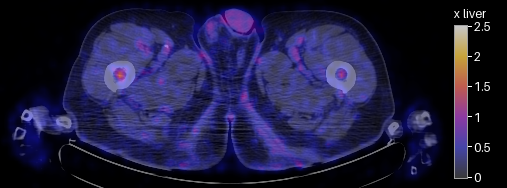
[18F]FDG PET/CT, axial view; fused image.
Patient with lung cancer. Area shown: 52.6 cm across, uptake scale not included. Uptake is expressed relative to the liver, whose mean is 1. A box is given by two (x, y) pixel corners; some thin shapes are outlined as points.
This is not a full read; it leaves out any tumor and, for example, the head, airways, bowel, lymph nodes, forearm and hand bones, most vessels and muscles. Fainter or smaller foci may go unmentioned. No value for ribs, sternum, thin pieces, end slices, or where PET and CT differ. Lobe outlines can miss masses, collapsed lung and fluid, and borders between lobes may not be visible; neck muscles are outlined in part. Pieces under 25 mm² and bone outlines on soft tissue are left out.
Level of the upper thighs, below the pelvic bones.
Left gluteus maximus, (320, 108)-(349, 134), mean uptake 0.3 times the liver's. The right gluteus maximus is at (108, 105)-(164, 140), mean uptake 0.4 times the liver's. The left femur is at (326, 61)-(355, 92), mean uptake 0.4 times the liver's. Right femur (104, 61)-(134, 91): mean uptake 0.6 times the liver's.